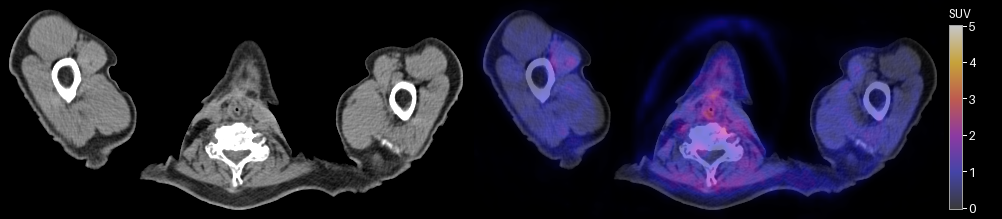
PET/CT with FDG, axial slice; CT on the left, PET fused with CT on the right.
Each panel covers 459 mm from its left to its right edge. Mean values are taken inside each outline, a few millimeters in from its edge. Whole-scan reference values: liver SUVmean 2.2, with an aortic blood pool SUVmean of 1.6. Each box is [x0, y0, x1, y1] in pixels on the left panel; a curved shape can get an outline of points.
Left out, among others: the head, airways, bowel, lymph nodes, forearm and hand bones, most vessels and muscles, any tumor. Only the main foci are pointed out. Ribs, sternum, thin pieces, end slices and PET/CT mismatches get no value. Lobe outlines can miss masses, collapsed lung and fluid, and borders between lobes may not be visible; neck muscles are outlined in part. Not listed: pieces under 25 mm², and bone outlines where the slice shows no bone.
The slice passes through the middle of the neck.
[{"structure": "left deep back muscles (part)", "location": "[247, 167, 261, 181]"}, {"structure": "left humerus", "location": "[390, 81, 415, 120]", "uptake": "SUVmean 0.7"}, {"structure": "right humerus", "location": "[52, 57, 80, 102]", "uptake": "SUVmean 0.6"}, {"structure": "left scapula", "location": "[382, 140, 398, 152]"}, {"structure": "cervical vertebrae (parts of two levels)", "location": "[227, 124, 241, 132] and outline 239,124 250,128 254,134 259,133 250,139 254,144 264,138 261,146 266,145 267,157 243,164 239,173 241,183 234,186 230,165 210,157 205,147 210,142 216,144 219,141 217,128 226,127 227,132 235,136 242,129", "uptake": "SUVmean 1.2"}]